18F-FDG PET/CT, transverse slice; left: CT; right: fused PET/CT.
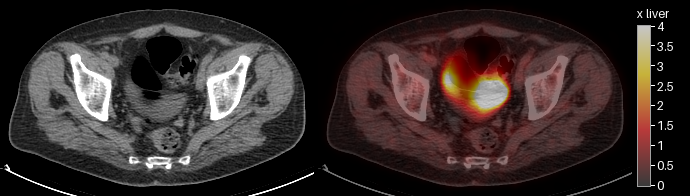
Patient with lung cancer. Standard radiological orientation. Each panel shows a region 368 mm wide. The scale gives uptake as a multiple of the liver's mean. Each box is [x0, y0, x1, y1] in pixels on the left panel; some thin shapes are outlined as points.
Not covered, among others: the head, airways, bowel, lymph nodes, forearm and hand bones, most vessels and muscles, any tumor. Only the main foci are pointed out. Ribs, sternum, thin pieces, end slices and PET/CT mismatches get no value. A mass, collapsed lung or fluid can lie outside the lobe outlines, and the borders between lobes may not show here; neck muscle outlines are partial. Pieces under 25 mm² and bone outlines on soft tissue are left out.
Pelvic level.
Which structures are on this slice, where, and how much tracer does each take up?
Urinary bladder: [126, 86, 133, 93]. The left external iliac artery is at [202, 54, 213, 65]. Right external iliac artery: [101, 51, 108, 58]. Left external iliac vein: [196, 64, 205, 89]. Right external iliac vein at [108, 56, 118, 67]. The left gluteus maximus is at [195, 116, 269, 167], mean uptake 0.3 times the liver's. The right gluteus maximus is at [39, 115, 127, 167], mean uptake 0.3 times the liver's. Left gluteus medius [239, 62, 289, 117]: mean uptake 0.3 times the liver's. Right gluteus medius [29, 63, 58, 114]: mean uptake 0.4 times the liver's. Left gluteus minimus, outline 259,58 267,60 264,84 241,110 235,112 253,78 255,63, mean uptake 0.3 times the liver's. Right gluteus minimus outline 55,58 61,60 63,77 82,111 70,105 54,88 51,68: mean uptake 0.4 times the liver's. The left iliopsoas is at [208, 44, 254, 74], mean uptake 0.3 times the liver's. Right iliopsoas [65, 45, 110, 76]: mean uptake 0.4 times the liver's. The left ilium is at [207, 56, 249, 119], mean uptake 0.5 times the liver's. Right ilium and acetabulum [71, 54, 110, 120]: mean uptake 0.6 times the liver's. Sacrum at [145, 157, 172, 168] and [178, 156, 189, 164] and [129, 157, 139, 163].
Increased uptake in or close to the urinary bladder lies at [124, 64, 190, 112]; peak over 4 x liver, where the scale ends.